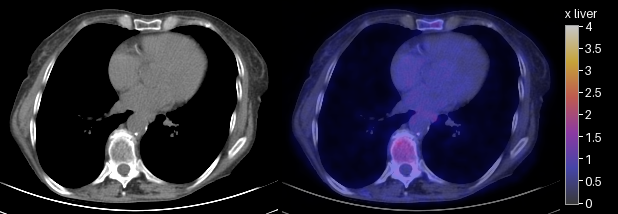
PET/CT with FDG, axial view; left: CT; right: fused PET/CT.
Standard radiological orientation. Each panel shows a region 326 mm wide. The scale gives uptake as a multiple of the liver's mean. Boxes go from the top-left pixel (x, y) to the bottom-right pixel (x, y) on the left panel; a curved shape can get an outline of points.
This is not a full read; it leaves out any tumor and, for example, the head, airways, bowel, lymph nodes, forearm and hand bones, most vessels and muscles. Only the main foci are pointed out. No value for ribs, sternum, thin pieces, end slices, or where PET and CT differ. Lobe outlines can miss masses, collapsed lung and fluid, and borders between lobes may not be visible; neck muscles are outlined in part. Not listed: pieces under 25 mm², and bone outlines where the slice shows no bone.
The slice passes through the chest.
Lower lobe of the left lung, (141, 110) to (228, 182), about 0.3 x liver. Lower lobe of the right lung, (36, 94) to (130, 187), about 0.3 x liver. The middle lobe of the right lung is at (40, 24) to (137, 108), about 0.2 x liver. The upper lobe of the left lung is at (176, 25) to (236, 124), about 0.2 x liver. The heart muscle is at outline (195, 50) (206, 60) (204, 79) (192, 96) (178, 100) (176, 95) (195, 81) (198, 64) (190, 61) (174, 72) (160, 65). Left atrium, (121, 84) to (174, 112), about 0.8 x liver. Right atrium, (107, 45) to (142, 89), about 0.8 x liver. Left ventricle: (156, 62) to (197, 94). Right ventricle, (139, 34) to (195, 64), about 0.7 x liver. Aorta (127, 114) to (148, 133) and (145, 73) to (149, 79): about 0.8 x liver. Left paraspinal muscles (128, 180) to (163, 194): about 0.4 x liver. Right paraspinal muscles (91, 182) to (119, 197): about 0.6 x liver. Left scapula: (229, 138) to (245, 156). The sternum is at (134, 19) to (162, 29). Vertebrae (parts of two levels), (108, 133) to (138, 176) and (110, 176) to (133, 186), about 1.4 x liver. Right ribs: (43, 62) to (53, 83) and (34, 94) to (40, 112) and (31, 121) to (35, 145) and (95, 163) to (110, 182) and (46, 177) to (70, 193). Left ribs: (236, 56) to (243, 75) and (236, 82) to (241, 99) and (229, 113) to (235, 132) and (191, 157) to (218, 187) and (138, 160) to (161, 181).